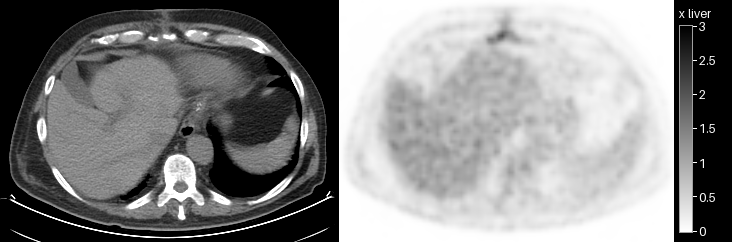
PET/CT with FDG, axial view; left: CT; right: PET, darker meaning more uptake.
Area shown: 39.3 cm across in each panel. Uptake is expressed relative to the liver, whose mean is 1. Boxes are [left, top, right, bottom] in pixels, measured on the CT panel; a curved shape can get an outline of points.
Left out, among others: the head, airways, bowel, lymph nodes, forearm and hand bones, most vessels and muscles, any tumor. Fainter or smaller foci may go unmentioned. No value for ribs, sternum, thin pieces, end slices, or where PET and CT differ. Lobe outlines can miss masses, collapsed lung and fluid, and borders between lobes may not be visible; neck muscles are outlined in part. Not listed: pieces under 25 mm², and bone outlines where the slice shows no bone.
Lower chest and upper abdomen.
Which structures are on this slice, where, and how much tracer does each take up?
| Structure | Location | Uptake |
|---|---|---|
| gallbladder | [62, 64, 93, 105] | mean uptake 0.7 times the liver's |
| liver | [46, 56, 180, 198] | here 1.0 times the whole liver's mean |
| left lower lobe | outline 214,138 220,142 226,160 233,168 254,177 276,173 286,167 298,142 297,162 270,189 249,196 228,195 218,189 209,173 213,168 216,150 and [271, 77, 300, 114] and [209, 129, 215, 134] | mean uptake 0.5 times the liver's |
| right lower lobe | [122, 181, 145, 199] | - |
| left upper lobe | [269, 59, 285, 78] | - |
| spleen | [228, 118, 295, 172] | - |
| stomach | [217, 113, 230, 131] | - |
| myocardium | [213, 69, 242, 96] | - |
| right ventricle | [177, 54, 228, 89] | mean uptake 0.5 times the liver's |
| aorta | [186, 135, 213, 164] | mean uptake 0.8 times the liver's |
| inferior vena cava | [152, 118, 176, 146] | mean uptake 0.8 times the liver's |
| left deep back muscles | [185, 201, 227, 217] | mean uptake 0.4 times the liver's |
| right deep back muscles | [136, 201, 177, 217] | mean uptake 0.5 times the liver's |
| sternum | [164, 35, 171, 37] | - |
| vertebrae (parts of two levels) | [157, 155, 203, 205] and [179, 206, 184, 219] | mean uptake 0.9 times the liver's |
| right ribs | [45, 76, 53, 94] and [37, 119, 45, 141] and [53, 169, 81, 200] and outline 160,179 163,185 150,200 133,208 126,207 149,193 158,184 | - |
| left ribs | [255, 44, 269, 53] and [291, 73, 303, 97] and [301, 123, 307, 145] and outline 290,178 288,183 280,191 268,199 254,204 248,203 257,201 285,179 and [211, 192, 231, 204] | - |